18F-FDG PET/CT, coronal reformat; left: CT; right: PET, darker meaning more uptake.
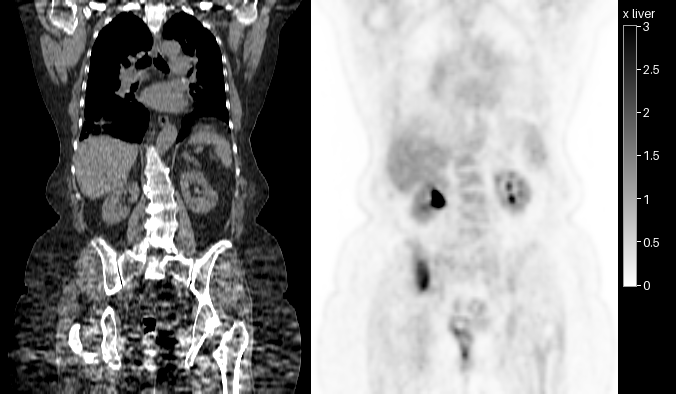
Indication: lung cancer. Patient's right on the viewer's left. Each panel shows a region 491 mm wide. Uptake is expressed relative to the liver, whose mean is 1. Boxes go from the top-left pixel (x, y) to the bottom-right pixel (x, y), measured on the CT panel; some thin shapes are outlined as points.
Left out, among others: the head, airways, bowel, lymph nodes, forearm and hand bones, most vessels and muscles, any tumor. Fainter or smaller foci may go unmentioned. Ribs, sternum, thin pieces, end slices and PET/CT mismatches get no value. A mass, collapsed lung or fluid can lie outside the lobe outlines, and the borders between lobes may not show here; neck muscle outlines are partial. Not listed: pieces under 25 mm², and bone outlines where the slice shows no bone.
The plane lies in the back part of the trunk.
The left kidney is at (180, 172) to (217, 215), mean uptake 1.2 times the liver's. The right kidney is at (102, 181) to (138, 224), mean uptake 1.2 times the liver's. Liver, (75, 138) to (137, 199), mean uptake on this slice 1.1 times the whole liver's mean. The left lower lobe is at (177, 97) to (228, 140), mean uptake 0.3 times the liver's. Right lower lobe, (86, 91) to (148, 140), mean uptake 0.4 times the liver's. Right middle lobe: outline (110, 84) (118, 84) (118, 87) (116, 87) (115, 90) (109, 90) (108, 93) (95, 93) (94, 96) (89, 96) (88, 99) (86, 99) (86, 94) (93, 94) (94, 91) (102, 91) (103, 88) (109, 88). The left upper lobe is at (163, 13) to (225, 99), mean uptake 0.2 times the liver's. Right upper lobe (86, 13) to (151, 93): mean uptake 0.2 times the liver's. The spleen is at (189, 125) to (231, 165), mean uptake 0.6 times the liver's. Left atrium (142, 84) to (181, 112): mean uptake 0.8 times the liver's. The aorta is at (156, 125) to (176, 155) and (163, 41) to (179, 55), mean uptake 0.7 times the liver's. Portal and splenic vein: (196, 147) to (201, 152). Pulmonary artery (171, 56) to (187, 74) and (125, 75) to (143, 87): mean uptake 0.8 times the liver's. Right gluteus maximus, (60, 281) to (77, 324), mean uptake 0.3 times the liver's. The left gluteus medius is at (214, 250) to (245, 318), mean uptake 0.3 times the liver's. Right gluteus medius, (75, 244) to (100, 293), mean uptake 0.3 times the liver's. Left gluteus minimus: (214, 300) to (228, 315). Left psoas, (177, 197) to (193, 249), mean uptake 0.3 times the liver's. The right psoas is at (127, 197) to (143, 243), mean uptake 0.4 times the liver's. Left ilium, acetabulum and ischium outline (219, 241) (229, 241) (231, 246) (227, 246) (226, 249) (218, 253) (209, 275) (209, 299) (216, 313) (218, 324) (215, 325) (212, 334) (209, 337) (205, 337) (200, 344) (190, 368) (185, 368) (184, 353) (191, 349) (193, 325) (199, 309) (198, 297) (190, 287) (193, 266) (196, 260) (201, 260) (202, 256) (205, 256): mean uptake 0.5 times the liver's. The right hip bone is at (100, 306) to (121, 368), mean uptake 0.7 times the liver's. The right ilium is at (91, 241) to (121, 293), mean uptake 1.0 times the liver's away from the focus. Sacrum, (145, 256) to (192, 284) and (118, 250) to (146, 287), mean uptake 0.7 times the liver's. Left clavicle: (201, 3) to (211, 8). The right clavicle is at (89, 3) to (104, 8). Left femur (214, 322) to (247, 393) and (212, 322) to (218, 334): mean uptake 0.5 times the liver's. Right femur at (68, 325) to (92, 362). The left humerus is at (237, 0) to (256, 24), mean uptake 0.3 times the liver's. Right humerus, (50, 0) to (75, 27), mean uptake 0.4 times the liver's. Right scapula at (64, 19) to (77, 33) and (84, 6) to (90, 18). The vertebrae (parts of 9 levels) are at (145, 3) to (165, 18) and (148, 19) to (161, 30) and (149, 147) to (152, 152) and (146, 153) to (162, 168) and (144, 169) to (170, 187) and (144, 188) to (173, 205) and (147, 206) to (176, 224) and (145, 225) to (174, 243) and (133, 241) to (148, 249) and (154, 244) to (176, 252), mean uptake 0.8 times the liver's. Right ribs: (124, 3) to (139, 12) and (105, 19) to (110, 24) and (94, 31) to (97, 37) and (88, 50) to (90, 55) and (85, 66) to (88, 74) and (82, 81) to (85, 90) and (80, 100) to (83, 105) and (79, 119) to (81, 127) and (74, 141) to (76, 149) and (72, 166) to (74, 174). Left ribs at (183, 6) to (192, 15) and (203, 22) to (209, 27) and (216, 38) to (220, 43) and (222, 56) to (225, 62) and (223, 69) to (226, 74) and (225, 84) to (228, 90) and (226, 100) to (229, 108) and (229, 122) to (232, 127) and (234, 144) to (236, 152) and (237, 169) to (239, 174).
Increased uptake in or close to the left kidney lies at (196, 184) to (199, 190) and (198, 194) to (203, 202); brightest of these: peak above 3 times the liver's mean, the top of the scale. On PET there is increased uptake at (118, 188) to (134, 209), in or next to the right kidney (peak above 3 times the liver's mean, the top of the scale).
There is a focus of increased uptake in the right ilium (peak above 3 times the liver's mean, the top of the scale), at (107, 263) to (117, 290).
There is also increased uptake at (152, 353) to (154, 355) (peak uptake 2.2 times the liver's mean), outside the named organs.